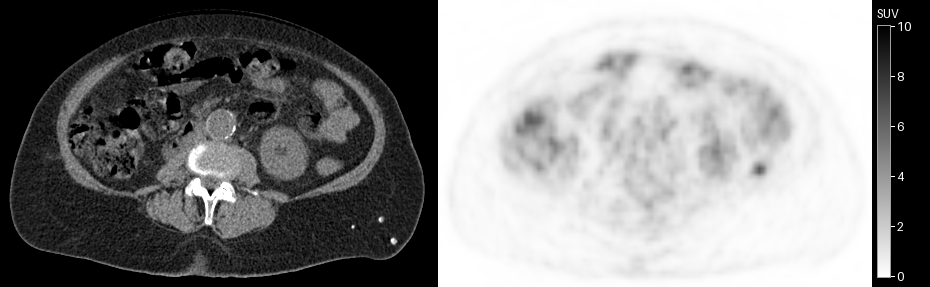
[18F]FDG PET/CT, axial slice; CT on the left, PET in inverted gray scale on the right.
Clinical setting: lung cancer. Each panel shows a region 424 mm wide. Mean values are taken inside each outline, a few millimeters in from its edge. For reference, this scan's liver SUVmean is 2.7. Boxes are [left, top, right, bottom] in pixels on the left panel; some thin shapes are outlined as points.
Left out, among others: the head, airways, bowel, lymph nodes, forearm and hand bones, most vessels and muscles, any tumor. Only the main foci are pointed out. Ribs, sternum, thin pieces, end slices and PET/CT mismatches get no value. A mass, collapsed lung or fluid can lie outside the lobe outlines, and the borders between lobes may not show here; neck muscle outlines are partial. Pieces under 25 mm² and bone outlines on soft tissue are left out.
The slice passes through the abdomen.
Left kidney [261, 128, 306, 179]: SUVmean 2.7, similar to the liver. Aorta [207, 109, 236, 139]: SUVmean 2.4, similar to the liver. Inferior vena cava at [193, 129, 204, 141]. Left deep back muscles, [217, 196, 272, 236], SUVmean 1.1. Right deep back muscles, [148, 193, 201, 230], SUVmean 1.1. The left psoas is at [241, 149, 258, 184], SUVmean 1.3. Right psoas, [159, 146, 184, 181], SUVmean 1.3. Vertebrae (parts of two levels) at [190, 148, 200, 168] and [185, 179, 200, 195] and [221, 182, 235, 201] and outline 194,186 206,189 210,197 219,188 227,193 227,199 216,200 210,224 205,222 204,199 193,192.
On PET there is increased uptake at [274, 141, 281, 158], in or next to the left kidney (peak SUV 4.8 in this picture).
Further areas of uptake in the abdomen or pelvis: [78, 111, 106, 134], [111, 137, 120, 152], [316, 164, 326, 174], [244, 65, 255, 73], [163, 58, 173, 67] and [187, 56, 193, 62]; brightest of these: peak SUV 6.5 in this picture.